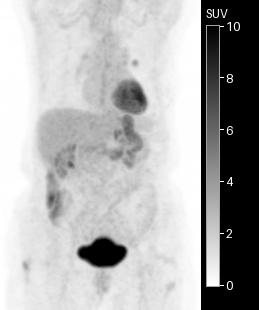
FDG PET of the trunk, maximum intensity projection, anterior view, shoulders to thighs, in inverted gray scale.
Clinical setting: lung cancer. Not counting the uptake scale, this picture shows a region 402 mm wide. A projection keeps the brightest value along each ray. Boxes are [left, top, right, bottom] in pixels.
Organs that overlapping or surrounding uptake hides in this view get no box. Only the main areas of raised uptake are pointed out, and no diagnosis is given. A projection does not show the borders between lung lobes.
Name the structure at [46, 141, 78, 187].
Right kidney, peak SUV 6.6 in this picture.
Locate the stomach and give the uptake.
At [106, 111, 143, 171]; peak SUV 6.4 in this picture.
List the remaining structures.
Left kidney: [109, 122, 138, 172]; peak SUV 5.4 in this picture
Heart: [79, 65, 147, 117]; peak SUV 8.7 in this picture
Liver: [36, 108, 138, 171]; projected value about SUV 3.0
Urinary bladder: [75, 234, 128, 273]; peak over SUV 10, where the scale ends
A focus of increased uptake lies over the gallbladder, at [68, 154, 73, 160]; peak SUV 4.7 in this picture.
Further areas of uptake project over the abdomen or pelvis at [46, 189, 61, 219]; peak SUV 7.0 in this picture.